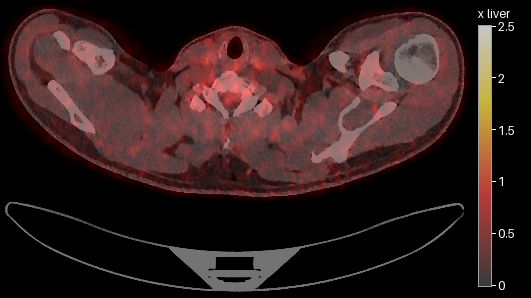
FDG PET/CT, transverse slice; fused image.
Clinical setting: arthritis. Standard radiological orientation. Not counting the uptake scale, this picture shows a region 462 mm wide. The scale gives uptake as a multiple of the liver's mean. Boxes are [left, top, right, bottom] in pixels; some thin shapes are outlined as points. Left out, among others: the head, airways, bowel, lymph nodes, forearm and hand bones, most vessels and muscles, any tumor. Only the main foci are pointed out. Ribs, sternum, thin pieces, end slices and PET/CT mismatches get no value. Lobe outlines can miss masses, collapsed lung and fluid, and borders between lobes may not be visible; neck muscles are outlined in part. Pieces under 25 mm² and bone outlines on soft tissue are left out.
Lower neck and top of the chest.
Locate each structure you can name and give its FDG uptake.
| Structure | Location | Uptake |
|---|---|---|
| left thyroid lobe | [250, 52, 258, 63] | - |
| right thyroid lobe | [208, 50, 218, 63] | - |
| left deep back muscles | [235, 116, 265, 153] | mean uptake 0.4 times the liver's |
| right deep back muscles | [192, 111, 221, 148] | mean uptake 0.4 times the liver's |
| left clavicle | [328, 50, 347, 69] | mean uptake 0.2 times the liver's |
| right clavicle | [74, 42, 118, 74] | mean uptake 0.3 times the liver's |
| left humerus | [392, 33, 441, 86] | mean uptake 0.1 times the liver's |
| left scapula | outline 376,45 381,45 379,66 395,73 401,84 396,94 388,96 395,109 369,124 338,163 316,163 314,156 318,158 343,137 343,116 357,99 362,99 362,104 352,118 362,124 388,95 382,92 366,94 360,87 360,68 | mean uptake 0.3 times the liver's |
| right scapula | outline 52,82 65,89 98,131 99,138 74,125 68,109 50,90 and [48, 32, 68, 52] | mean uptake 0.3 times the liver's |
| vertebrae (parts of two levels) | outline 231,78 239,78 247,84 264,88 264,91 256,92 250,87 246,94 213,92 212,97 224,111 222,114 205,100 201,92 193,89 196,84 209,85 216,79 and [190, 96, 207, 110] and [242, 96, 272, 115] and [239, 104, 249, 112] and [222, 118, 230, 150] | mean uptake 0.7 times the liver's |